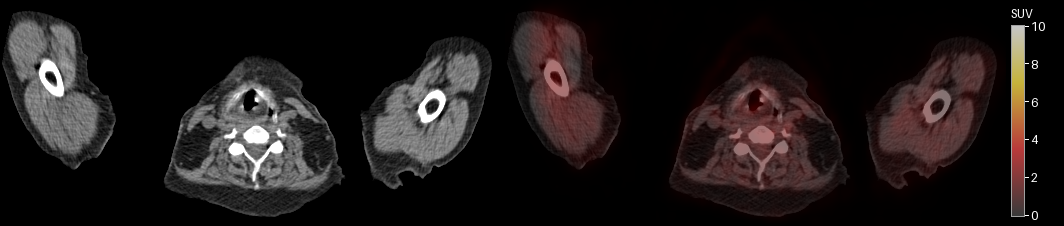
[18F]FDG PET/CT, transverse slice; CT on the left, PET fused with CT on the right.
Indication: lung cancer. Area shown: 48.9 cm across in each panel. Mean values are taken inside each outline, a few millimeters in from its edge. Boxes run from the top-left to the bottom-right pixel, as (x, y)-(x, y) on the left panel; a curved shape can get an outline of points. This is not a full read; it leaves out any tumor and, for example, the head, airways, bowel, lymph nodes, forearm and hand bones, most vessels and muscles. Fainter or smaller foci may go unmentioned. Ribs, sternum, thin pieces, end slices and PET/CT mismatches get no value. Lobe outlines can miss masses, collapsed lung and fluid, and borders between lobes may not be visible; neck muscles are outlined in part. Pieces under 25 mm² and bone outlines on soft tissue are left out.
The slice passes through the middle of the neck.
Left humerus (417, 91)-(444, 124): SUVmean 0.7. Right humerus, (40, 61)-(64, 97), SUVmean 1.6. Cervical vertebrae (parts of two levels), (243, 127)-(268, 143) and (224, 128)-(236, 138) and (277, 130)-(285, 136) and outline (277, 140) (282, 145) (282, 149) (268, 151) (254, 174) (254, 180) (252, 180) (254, 162) (245, 153) (237, 153) (232, 150) (231, 145) (242, 145) (243, 150) (252, 159) (257, 160), SUVmean 1.5.